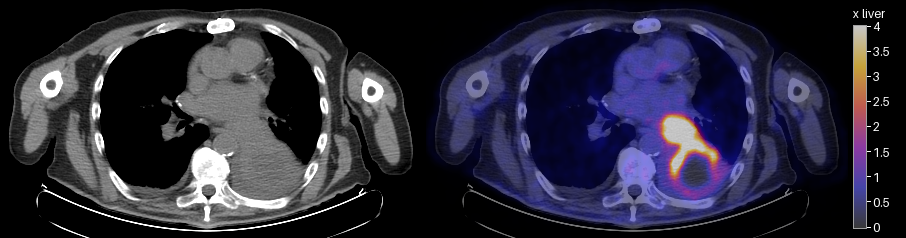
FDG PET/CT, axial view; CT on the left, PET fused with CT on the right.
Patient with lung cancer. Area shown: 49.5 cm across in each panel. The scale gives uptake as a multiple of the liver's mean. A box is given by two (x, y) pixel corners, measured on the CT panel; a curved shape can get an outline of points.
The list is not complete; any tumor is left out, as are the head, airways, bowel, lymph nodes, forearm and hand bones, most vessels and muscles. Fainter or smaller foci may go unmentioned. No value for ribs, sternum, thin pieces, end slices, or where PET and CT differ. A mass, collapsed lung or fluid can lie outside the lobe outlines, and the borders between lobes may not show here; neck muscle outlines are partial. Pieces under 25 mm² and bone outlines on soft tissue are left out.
Chest.
Right lower lobe (103, 123)-(204, 185) and (203, 126)-(207, 131): mean uptake 0.3 times the liver's. Right middle lobe, (100, 50)-(185, 136), mean uptake 0.3 times the liver's. Left upper lobe, (263, 32)-(320, 150), mean uptake 0.3 times the liver's. Right upper lobe, (127, 30)-(211, 65), mean uptake 0.2 times the liver's. Left atrium, (201, 87)-(251, 117), mean uptake 0.8 times the liver's. Right atrium at (189, 58)-(197, 80). Aorta (200, 50)-(230, 78) and (213, 133)-(236, 155): mean uptake 0.8 times the liver's. Junction of the right ventricular outflow tract and the main pulmonary artery (230, 39)-(261, 72): mean uptake 0.7 times the liver's. The left deep back muscles are at (212, 206)-(245, 219), mean uptake 0.4 times the liver's. The right deep back muscles are at (165, 204)-(202, 221), mean uptake 0.5 times the liver's. The left humerus is at (362, 78)-(382, 101), mean uptake 0.3 times the liver's. Right humerus (40, 70)-(62, 96): mean uptake 0.3 times the liver's. The sternum is at (207, 18)-(233, 32). The vertebrae (parts of two levels) are at outline (207, 152) (213, 152) (225, 162) (227, 170) (220, 191) (236, 207) (210, 202) (216, 193) (216, 188) (211, 183) (204, 184) (200, 189) (206, 202) (196, 201) (185, 206) (177, 204) (178, 198) (193, 193) (197, 188) (193, 173) (194, 163) (200, 155) and (204, 206)-(209, 220). Right ribs: (144, 25)-(163, 37) and (106, 48)-(120, 64) and (95, 77)-(102, 91) and (93, 105)-(99, 119) and (95, 133)-(104, 153) and outline (112, 171) (126, 186) (129, 191) (128, 193) (138, 200) (126, 197) (119, 190) (110, 175). Left ribs: (273, 29)-(296, 47) and (314, 67)-(324, 83) and (320, 98)-(327, 114) and (317, 134)-(326, 152) and (302, 164)-(316, 187) and outline (225, 184) (233, 192) (247, 199) (274, 201) (283, 198) (286, 203) (280, 207) (249, 206) (227, 195) (223, 191).
An area of increased uptake lies in the chest, left of the midline, covering (231, 112)-(296, 198); peak above 4 times the liver's mean, the top of the scale.